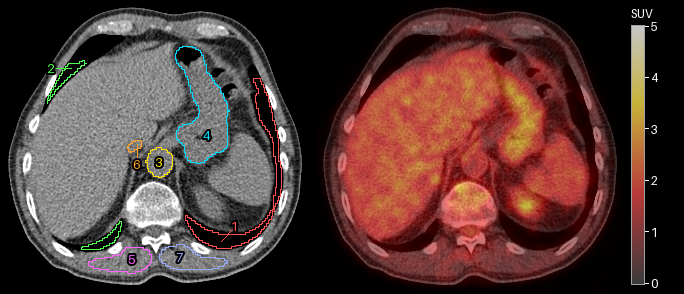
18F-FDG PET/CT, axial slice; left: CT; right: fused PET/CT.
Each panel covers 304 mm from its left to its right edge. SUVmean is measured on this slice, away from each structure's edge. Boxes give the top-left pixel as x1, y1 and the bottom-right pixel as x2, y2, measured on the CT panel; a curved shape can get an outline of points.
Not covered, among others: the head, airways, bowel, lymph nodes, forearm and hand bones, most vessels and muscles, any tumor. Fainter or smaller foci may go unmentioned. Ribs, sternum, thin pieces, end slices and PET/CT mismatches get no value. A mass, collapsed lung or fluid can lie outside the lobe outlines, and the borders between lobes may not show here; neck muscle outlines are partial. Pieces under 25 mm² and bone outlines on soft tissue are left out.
Lower chest and upper abdomen.
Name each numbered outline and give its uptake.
1: lower lobe of the left lung, mean SUV 0.3
2: lower lobe of the right lung
3: aorta, mean SUV 1.7
4: stomach with its contents, mean SUV 2.2
5: right paraspinal muscles, mean SUV 1.0
6: IVC
7: left paraspinal muscles, mean SUV 0.9
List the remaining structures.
Left kidney: x1=196 y1=190 x2=221 y2=217; mean SUV 2.9
Liver: x1=31 y1=43 x2=183 y2=237; mean SUV 2.1
Middle lobe of the right lung: x1=70 y1=35 x2=120 y2=62
Upper lobe of the left lung: x1=250 y1=67 x2=258 y2=79
Spleen: x1=208 y1=133 x2=272 y2=205; mean SUV 1.9
Vertebrae (parts of two levels): x1=127 y1=181 x2=178 y2=214 and x1=141 y1=223 x2=169 y2=226 and x1=142 y1=237 x2=169 y2=251; mean SUV 2.5
Right ribs: x1=45 y1=73 x2=55 y2=94 and x1=30 y1=115 x2=38 y2=131 and x1=24 y1=153 x2=30 y2=171 and x1=27 y1=192 x2=37 y2=220 and x1=53 y1=241 x2=72 y2=256 and x1=108 y1=243 x2=120 y2=253
Left ribs: x1=265 y1=86 x2=275 y2=108 and x1=278 y1=127 x2=284 y2=140 and x1=281 y1=152 x2=288 y2=168 and x1=279 y1=190 x2=286 y2=212 and x1=242 y1=237 x2=261 y2=254 and x1=192 y1=243 x2=211 y2=253